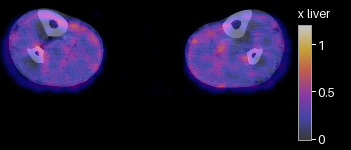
PET/CT with FDG, axial view; PET fused with CT.
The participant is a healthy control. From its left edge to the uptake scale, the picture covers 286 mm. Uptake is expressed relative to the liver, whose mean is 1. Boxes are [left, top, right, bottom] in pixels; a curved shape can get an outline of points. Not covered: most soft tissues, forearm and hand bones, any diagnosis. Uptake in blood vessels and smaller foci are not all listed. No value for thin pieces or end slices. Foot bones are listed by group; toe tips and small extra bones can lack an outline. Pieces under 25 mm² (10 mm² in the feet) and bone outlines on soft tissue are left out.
Lower legs.
On this slice:
Left fibula: [247, 48, 262, 64]
Right fibula: [27, 46, 43, 63]
Left tibia: [223, 10, 251, 38]; about 0.2 x liver
Right tibia: [38, 9, 67, 36]; about 0.3 x liver